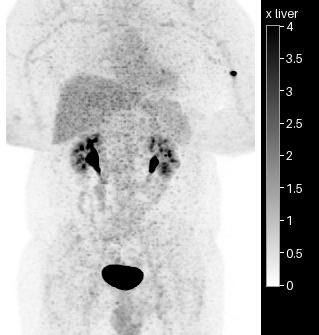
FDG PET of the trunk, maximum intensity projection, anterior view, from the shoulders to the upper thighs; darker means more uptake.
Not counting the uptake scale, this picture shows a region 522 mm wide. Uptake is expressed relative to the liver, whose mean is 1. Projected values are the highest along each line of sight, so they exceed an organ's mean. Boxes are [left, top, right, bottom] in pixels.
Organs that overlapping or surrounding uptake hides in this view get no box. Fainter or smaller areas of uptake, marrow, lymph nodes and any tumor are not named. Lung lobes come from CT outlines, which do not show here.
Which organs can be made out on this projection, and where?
Heart, [110, 54, 179, 96], peak uptake 2.4 times the liver's mean. Liver, [49, 75, 146, 150], projected value about 1.5 x the liver's mean. The spleen is at [136, 93, 192, 149], projected value about 1.1 x the liver's mean. Left kidney [143, 130, 180, 183]: peak above 4 times the liver's mean, the top of the scale. Right kidney, [66, 130, 106, 179], peak above 4 times the liver's mean, the top of the scale. The urinary bladder is at [100, 263, 143, 290], peak above 4 times the liver's mean, the top of the scale.
A focus of increased uptake lies in or next to an arm or hand, at [228, 69, 236, 77]; peak above 4 times the liver's mean, the top of the scale.